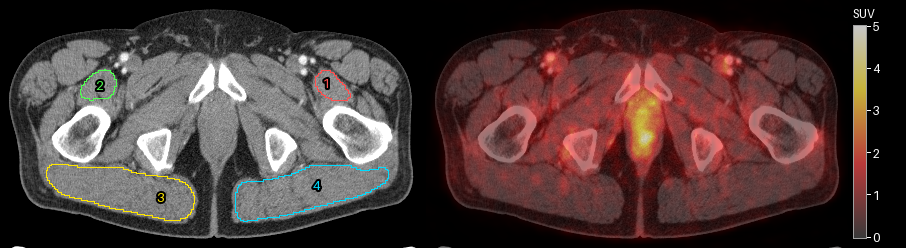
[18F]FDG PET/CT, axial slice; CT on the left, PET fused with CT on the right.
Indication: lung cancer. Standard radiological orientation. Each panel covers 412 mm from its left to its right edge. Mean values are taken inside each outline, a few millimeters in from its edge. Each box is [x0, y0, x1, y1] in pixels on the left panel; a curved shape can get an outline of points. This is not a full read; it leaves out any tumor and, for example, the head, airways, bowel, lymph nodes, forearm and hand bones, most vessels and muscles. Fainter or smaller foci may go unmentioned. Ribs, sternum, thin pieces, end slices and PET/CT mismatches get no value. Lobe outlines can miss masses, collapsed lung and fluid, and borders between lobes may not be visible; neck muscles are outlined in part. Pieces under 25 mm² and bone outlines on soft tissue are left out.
Pelvic level.
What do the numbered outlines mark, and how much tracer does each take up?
1: left iliopsoas muscle, mean SUV 0.7
2: right iliopsoas muscle, mean SUV 0.8
3: right gluteus maximus, mean SUV 0.6
4: left gluteus maximus, mean SUV 0.5
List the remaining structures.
Left ischium: [264, 129, 296, 171]; mean SUV 1.3
Left pubis: [218, 64, 245, 103]; mean SUV 1.4
Right ischium: [137, 129, 170, 171]; mean SUV 1.3
Right pubis: [189, 64, 214, 103]; mean SUV 1.5
Left femur: [322, 105, 391, 164]; mean SUV 0.7
Right femur: [51, 105, 110, 163]; mean SUV 0.7
There is increased uptake outside the named organs at [215, 134, 223, 141] (SUV up to 4.7 here).